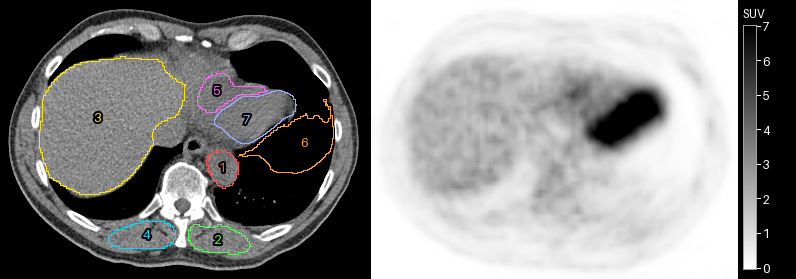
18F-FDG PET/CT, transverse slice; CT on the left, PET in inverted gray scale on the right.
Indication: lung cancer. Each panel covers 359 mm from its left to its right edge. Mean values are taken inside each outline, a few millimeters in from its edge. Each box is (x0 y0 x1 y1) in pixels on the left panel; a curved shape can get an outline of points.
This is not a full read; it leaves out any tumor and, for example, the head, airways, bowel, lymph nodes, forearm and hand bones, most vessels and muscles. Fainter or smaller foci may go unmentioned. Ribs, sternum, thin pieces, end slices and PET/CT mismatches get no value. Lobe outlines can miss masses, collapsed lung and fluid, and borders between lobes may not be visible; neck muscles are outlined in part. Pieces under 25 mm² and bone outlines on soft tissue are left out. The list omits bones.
Lower chest and upper abdomen.
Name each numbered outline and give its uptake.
1: aorta, SUVmean about 1.4
2: left deep back muscles, SUVmean about 0.8
3: liver, SUVmean about 2.1
4: right deep back muscles, SUVmean about 0.6
5: right ventricle
6: left lower lobe, SUVmean about 0.2
7: myocardium, peak over SUV 7, where the scale ends
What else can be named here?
Right lower lobe: outline 179,144 181,151 162,166 150,200 129,217 86,217 66,205 51,183 55,182 79,198 108,195 127,184 156,147 173,149; SUVmean about 0.8
Right middle lobe: (59 35 135 71)
Left upper lobe: (233 42 327 101); SUVmean about 0.3
Inferior vena cava: (153 118 185 146); SUVmean about 1.8